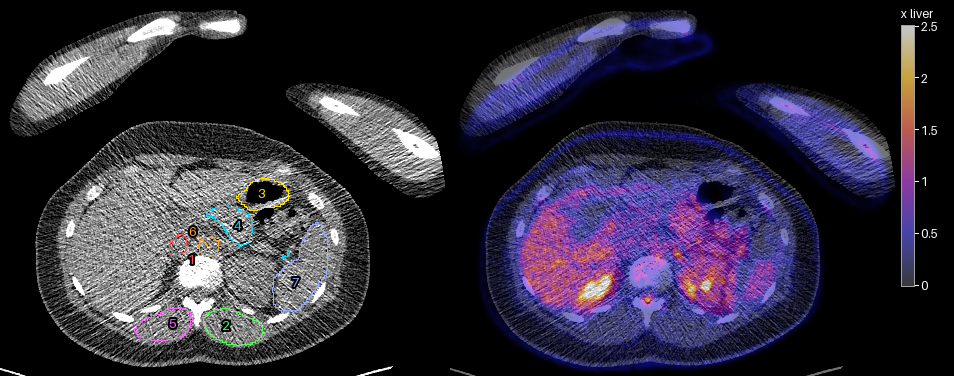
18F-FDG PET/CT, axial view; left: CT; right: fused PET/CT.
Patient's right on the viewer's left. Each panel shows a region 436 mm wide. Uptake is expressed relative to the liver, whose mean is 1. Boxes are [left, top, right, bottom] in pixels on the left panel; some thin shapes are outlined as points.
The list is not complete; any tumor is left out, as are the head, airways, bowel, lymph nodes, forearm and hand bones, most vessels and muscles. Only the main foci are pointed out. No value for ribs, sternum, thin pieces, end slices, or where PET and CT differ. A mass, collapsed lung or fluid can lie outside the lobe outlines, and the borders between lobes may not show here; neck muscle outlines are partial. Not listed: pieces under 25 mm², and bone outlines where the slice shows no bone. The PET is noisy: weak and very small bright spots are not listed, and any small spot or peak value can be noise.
The slice passes through the abdomen.
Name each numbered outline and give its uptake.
1: inferior vena cava, mean uptake 0.8 times the liver's
2: left deep back muscles, mean uptake 0.3 times the liver's
3: stomach, mean uptake 0.2 times the liver's
4: pancreas, mean uptake 1.0 times the liver's
5: right deep back muscles, mean uptake 0.3 times the liver's
6: aorta, mean uptake 0.9 times the liver's
7: spleen, mean uptake 0.6 times the liver's
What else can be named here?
Left adrenal gland: [226, 245, 234, 252]
Right adrenal gland: [166, 257, 175, 266]
Left kidney: [227, 259, 271, 304]; mean uptake 1.5 times the liver's
Liver: [70, 168, 254, 312]; mean uptake on this slice 0.9 times the whole liver's mean outside the focus
Portal and splenic vein: [181, 219, 188, 224]
Vertebrae (parts of two levels): [179, 257, 218, 287] and [183, 299, 210, 325]
Right ribs: [88, 189, 96, 199] and [67, 221, 73, 236] and [73, 277, 84, 294] and [142, 306, 158, 311] and [114, 312, 132, 320]
Left ribs: [310, 195, 323, 207] and [331, 229, 337, 243] and [314, 283, 324, 299] and [245, 309, 253, 313] and [268, 313, 287, 322]
Increased uptake in or close to the left kidney lies at [238, 285, 244, 293] and [251, 281, 260, 290]; highest among them: peak above 2.5 times the liver's mean, the top of the scale.
There is a focus of increased uptake over the liver (peak above 2.5 times the liver's mean, the top of the scale), at [129, 276, 160, 298].